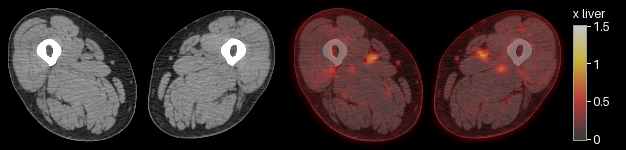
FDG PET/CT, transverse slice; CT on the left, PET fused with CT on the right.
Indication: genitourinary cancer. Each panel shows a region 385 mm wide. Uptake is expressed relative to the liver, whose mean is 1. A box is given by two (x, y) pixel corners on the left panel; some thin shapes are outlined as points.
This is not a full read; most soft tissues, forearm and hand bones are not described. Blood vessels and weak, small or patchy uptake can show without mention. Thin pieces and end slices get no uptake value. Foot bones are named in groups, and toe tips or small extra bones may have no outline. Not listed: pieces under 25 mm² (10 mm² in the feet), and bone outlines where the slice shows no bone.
Thigh level.
On this slice:
Left femur: (221, 38)-(245, 65); mean uptake 0.1 times the liver's
Right femur: (37, 38)-(61, 65); mean uptake 0.2 times the liver's